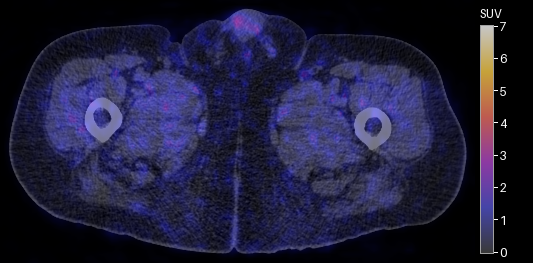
[18F]FDG PET/CT, transverse slice; PET fused with CT.
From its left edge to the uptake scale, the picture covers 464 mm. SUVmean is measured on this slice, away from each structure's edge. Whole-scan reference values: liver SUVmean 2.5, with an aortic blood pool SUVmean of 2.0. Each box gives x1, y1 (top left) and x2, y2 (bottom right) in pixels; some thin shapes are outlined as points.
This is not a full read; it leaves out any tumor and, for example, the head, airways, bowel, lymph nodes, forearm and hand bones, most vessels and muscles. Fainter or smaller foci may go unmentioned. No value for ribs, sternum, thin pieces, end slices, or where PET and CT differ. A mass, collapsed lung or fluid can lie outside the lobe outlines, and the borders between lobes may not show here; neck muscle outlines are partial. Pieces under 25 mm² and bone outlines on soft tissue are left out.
Level of the upper thighs, below the pelvic bones.
Left gluteus maximus, x1=334 y1=170 x2=394 y2=215, SUVmean 0.6. Right gluteus maximus x1=80 y1=170 x2=145 y2=207: SUVmean 0.5. Left femur, x1=354 y1=107 x2=391 y2=149, SUVmean 0.7. Right femur x1=85 y1=98 x2=121 y2=142: SUVmean 0.9.